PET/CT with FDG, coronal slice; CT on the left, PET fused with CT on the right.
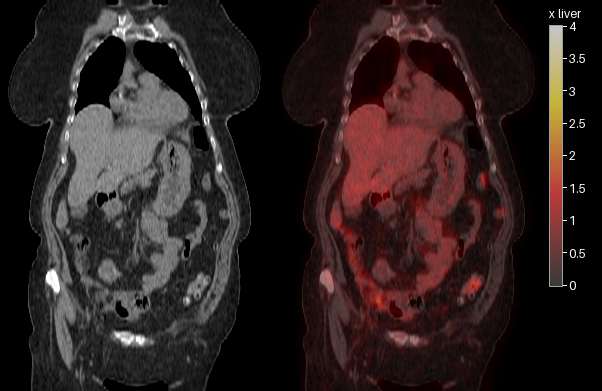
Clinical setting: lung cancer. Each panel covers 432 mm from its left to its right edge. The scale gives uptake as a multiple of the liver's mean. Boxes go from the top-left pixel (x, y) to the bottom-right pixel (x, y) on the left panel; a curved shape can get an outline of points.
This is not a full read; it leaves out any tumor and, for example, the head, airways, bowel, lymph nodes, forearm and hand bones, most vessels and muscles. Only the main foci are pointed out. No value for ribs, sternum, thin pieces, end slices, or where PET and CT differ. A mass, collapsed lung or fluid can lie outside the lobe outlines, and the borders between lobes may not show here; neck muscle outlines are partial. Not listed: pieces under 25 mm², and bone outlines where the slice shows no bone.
The plane lies in the front part of the trunk.
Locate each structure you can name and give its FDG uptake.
Gallbladder at (72, 203) to (87, 218). The liver is at (68, 103) to (162, 209) and (56, 200) to (67, 227), here 0.9 times the whole liver's mean. Right middle lobe, (75, 81) to (115, 112), mean uptake 0.3 times the liver's. The left upper lobe is at outline (140, 41) (147, 41) (148, 44) (160, 44) (161, 47) (164, 44) (170, 50) (174, 50) (180, 63) (180, 68) (187, 72) (191, 87) (194, 88) (194, 93) (200, 106) (200, 118) (195, 118) (192, 106) (187, 99) (181, 96) (178, 90) (174, 90) (167, 80) (163, 80) (155, 71) (149, 71) (140, 62) (138, 56) (135, 55) (136, 44) (139, 44), mean uptake 0.2 times the liver's. Right upper lobe (80, 38) to (124, 83): mean uptake 0.2 times the liver's. Pancreas at (121, 172) to (153, 193). Stomach, (154, 141) to (190, 215) and (98, 194) to (121, 215), mean uptake 0.6 times the liver's. The myocardium is at (154, 91) to (188, 124). The right atrium is at (109, 84) to (126, 112), mean uptake 0.6 times the liver's. The left ventricle is at (162, 97) to (183, 121), mean uptake 0.7 times the liver's. Right ventricle (124, 81) to (166, 127): mean uptake 0.7 times the liver's. The aorta is at (122, 63) to (134, 87). Pulmonary artery at (139, 72) to (156, 80). The right iliopsoas is at (61, 291) to (75, 321). The left pubic bone near the pubic tubercle is at (136, 335) to (144, 343). The right ilium is at (46, 269) to (58, 293), mean uptake 0.7 times the liver's. The right pubic bone near the pubic tubercle is at (116, 335) to (133, 343). Right clavicle at (119, 19) to (124, 24). Sternum: (122, 25) to (156, 40). Right ribs at (96, 44) to (99, 46) and (73, 84) to (77, 90) and (70, 100) to (75, 105) and (67, 116) to (72, 124) and (65, 131) to (68, 140) and (61, 156) to (65, 162). The left ribs are at (170, 44) to (175, 49) and (179, 56) to (181, 65) and (190, 72) to (192, 80) and (195, 88) to (199, 93) and (201, 100) to (205, 108) and (204, 116) to (208, 124) and (211, 138) to (215, 149) and (217, 163) to (221, 171).